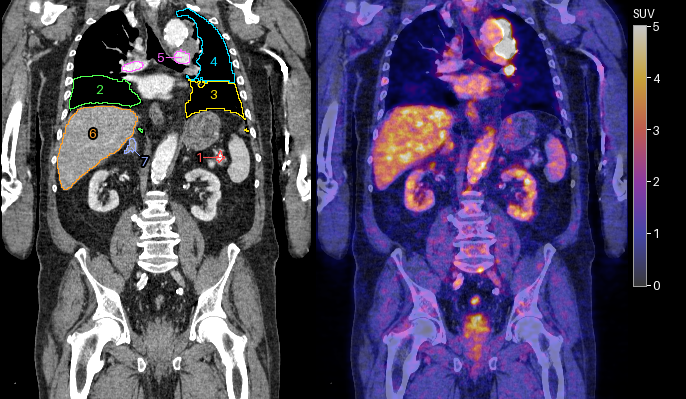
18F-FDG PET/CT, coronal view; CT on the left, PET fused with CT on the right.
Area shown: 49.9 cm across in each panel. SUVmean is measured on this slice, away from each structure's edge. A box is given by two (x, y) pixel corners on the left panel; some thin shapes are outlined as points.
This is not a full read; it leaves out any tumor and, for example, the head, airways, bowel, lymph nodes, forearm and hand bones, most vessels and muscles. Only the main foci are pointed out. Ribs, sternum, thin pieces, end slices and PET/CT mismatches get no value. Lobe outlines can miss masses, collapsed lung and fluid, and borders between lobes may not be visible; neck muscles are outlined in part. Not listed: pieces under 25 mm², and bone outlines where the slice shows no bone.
The plane lies in the middle of the trunk.
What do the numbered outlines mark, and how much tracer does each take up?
1: portal and splenic vein
2: right lower lobe, SUVmean 0.7, well below the liver
3: left lower lobe, SUVmean 0.8, well below the liver
4: left upper lobe, SUVmean 0.8, well below the liver
5: pulmonary artery, SUVmean 2.2, below the liver
6: liver, SUVmean 3.5
7: right adrenal gland
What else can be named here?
Left adrenal gland: (183, 156)-(187, 160)
Left kidney: (183, 168)-(220, 220); SUVmean 3.2, similar to the liver
Right kidney: (88, 169)-(118, 212) and (112, 168)-(117, 170); SUVmean 3.0, similar to the liver
Right middle lobe: (73, 66)-(121, 80); SUVmean 0.8, well below the liver
Right upper lobe: (74, 10)-(138, 67); SUVmean 0.7, well below the liver
Spleen: (227, 134)-(248, 182); SUVmean 2.1, below the liver
Stomach: (185, 111)-(219, 149); SUVmean 1.3, well below the liver
Left atrium: (139, 76)-(168, 95); SUVmean 2.7, below the liver
Aorta: (152, 133)-(177, 180) and (164, 19)-(187, 46); SUVmean 2.9, below the liver
Left iliac vein: (171, 270)-(184, 286)
Left gluteus medius: (232, 254)-(260, 324); SUVmean 1.2
Right gluteus medius: (53, 260)-(82, 331); SUVmean 1.2
Left gluteus minimus: (221, 280)-(239, 327); SUVmean 1.0
Right gluteus minimus: (77, 280)-(96, 325); SUVmean 1.1
Left iliopsoas: (173, 205)-(227, 290); SUVmean 1.3
Right iliopsoas: (88, 208)-(137, 290); SUVmean 1.3
Left ilium and acetabulum: outline (230, 243) (234, 244) (238, 250) (220, 293) (219, 307) (225, 317) (222, 320) (206, 320) (199, 327) (197, 325) (195, 333) (201, 339) (191, 340) (190, 328) (200, 293) (223, 274) (228, 264) (227, 248); SUVmean 1.4
Left inferior pubic (ischiopubic) ramus: (172, 356)-(180, 369)
Right ilium and acetabulum: outline (80, 248) (84, 248) (87, 265) (96, 279) (116, 291) (121, 312) (128, 328) (128, 343) (117, 342) (121, 331) (114, 324) (107, 320) (98, 322) (94, 318) (98, 305) (97, 295) (94, 286) (75, 255); SUVmean 1.4
Right inferior pubic (ischiopubic) ramus: (136, 357)-(144, 371)
Sacrum: (140, 261)-(174, 272); SUVmean 2.0
Left femur: (198, 317)-(247, 398); SUVmean 0.8
Right femur: (67, 318)-(119, 398); SUVmean 0.9
Left humerus: (296, 153)-(309, 195); SUVmean 0.7
Right humerus: (1, 98)-(20, 193) and (29, 0)-(40, 13); SUVmean 0.8
Left scapula: (235, 0)-(258, 24); SUVmean 1.2
Right scapula: (40, 1)-(65, 24); SUVmean 1.1
Vertebrae (parts of five levels): (148, 2)-(159, 8) and (146, 190)-(165, 194) and (141, 199)-(168, 217) and (131, 216)-(177, 238) and (136, 239)-(179, 258); SUVmean 1.9
Right ribs: (106, 4)-(118, 10) and (86, 18)-(93, 23) and (75, 34)-(81, 39) and (69, 49)-(75, 55) and (66, 63)-(72, 69) and (65, 77)-(72, 84) and (65, 90)-(69, 98) and (62, 109)-(67, 118) and (57, 128)-(61, 138) and (51, 156)-(55, 162) and (52, 184)-(55, 190)
Left ribs: (186, 4)-(199, 10) and (209, 18)-(217, 22) and (222, 34)-(228, 38) and (230, 48)-(235, 53) and (232, 59)-(238, 67) and (237, 76)-(243, 83) and (240, 90)-(245, 98) and (244, 109)-(249, 119) and (250, 128)-(254, 137) and (255, 153)-(260, 160) and (255, 179)-(258, 187)
Increased uptake in or close to the left kidney lies at (209, 179)-(212, 182); peak above SUV 5, the top of the scale.
Increased uptake in the chest, left of the midline, next to the left upper lobe and the aorta covers (179, 19)-(199, 57) (peak above SUV 5, the top of the scale). There is a focus of increased uptake in the chest, left of the midline, next to the left upper lobe (peak above SUV 5, the top of the scale), at (188, 65)-(197, 74).